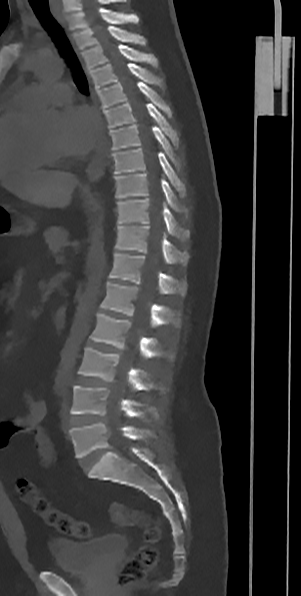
Sagittal CT following the curve of the spine, bone window.
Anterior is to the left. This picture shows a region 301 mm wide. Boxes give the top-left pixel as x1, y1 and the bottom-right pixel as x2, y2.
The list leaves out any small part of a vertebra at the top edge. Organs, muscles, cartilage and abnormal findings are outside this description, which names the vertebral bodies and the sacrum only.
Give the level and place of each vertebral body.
The vertebral bodies shown are:
C7: x1=64 y1=0 x2=75 y2=9 (only partly shown)
T1: x1=67 y1=11 x2=86 y2=27
T2: x1=75 y1=28 x2=95 y2=45
T3: x1=84 y1=46 x2=105 y2=65
T4: x1=93 y1=64 x2=114 y2=85
T5: x1=100 y1=83 x2=124 y2=103
T6: x1=107 y1=104 x2=133 y2=125
T7: x1=113 y1=124 x2=139 y2=147
T8: x1=114 y1=148 x2=145 y2=171
T9: x1=117 y1=172 x2=147 y2=195
T10: x1=119 y1=198 x2=148 y2=219
T11: x1=117 y1=226 x2=148 y2=249
T12: x1=111 y1=252 x2=142 y2=279
L1: x1=103 y1=282 x2=136 y2=313
L2: x1=93 y1=314 x2=128 y2=345
L3: x1=80 y1=347 x2=118 y2=379
L4: x1=72 y1=386 x2=107 y2=412
L5: x1=71 y1=423 x2=107 y2=455
Sacrum and coccyx: x1=89 y1=448 x2=186 y2=585